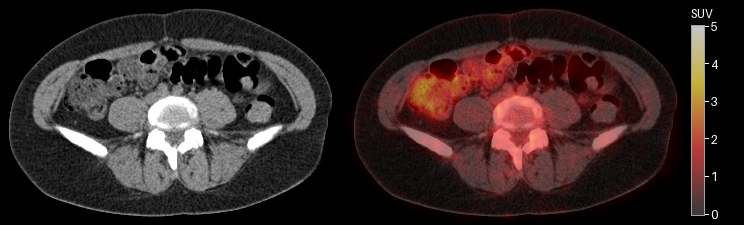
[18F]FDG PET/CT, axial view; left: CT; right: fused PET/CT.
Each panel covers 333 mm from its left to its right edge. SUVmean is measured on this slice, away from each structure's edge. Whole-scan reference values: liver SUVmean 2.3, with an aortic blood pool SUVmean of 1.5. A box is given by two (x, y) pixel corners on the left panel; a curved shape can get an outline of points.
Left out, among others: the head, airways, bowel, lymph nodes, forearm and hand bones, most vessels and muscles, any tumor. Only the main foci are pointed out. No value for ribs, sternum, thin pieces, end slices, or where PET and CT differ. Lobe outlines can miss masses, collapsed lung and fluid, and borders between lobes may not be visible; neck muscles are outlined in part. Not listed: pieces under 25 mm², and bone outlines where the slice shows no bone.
Lower abdomen, at the iliac crests.
Left common iliac artery at (173, 86)-(183, 94). Right common iliac artery at (158, 83)-(167, 92). The right common iliac vein is at (145, 93)-(157, 103). Left deep back muscles (182, 147)-(241, 188): SUVmean 0.6. Right deep back muscles (111, 149)-(169, 189): SUVmean 0.6. The left psoas is at (196, 90)-(233, 125), SUVmean 0.7. Right psoas, (108, 97)-(146, 129), SUVmean 0.8. Left ilium: (247, 126)-(281, 149). Right ilium outline (56, 124) (97, 141) (106, 147) (106, 156) (98, 156) (71, 142) (56, 128): SUVmean 1.0. Vertebrae (parts of two levels): outline (170, 97) (186, 98) (195, 111) (178, 103) (167, 103) (155, 113) (155, 119) (150, 122) (148, 110) (159, 101) and (147, 129)-(163, 146) and (185, 129)-(203, 145) and (134, 133)-(140, 137) and (151, 138)-(175, 168) and (179, 138)-(197, 151).